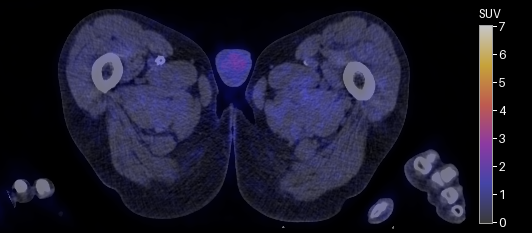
[18F]FDG PET/CT, axial view; fused image.
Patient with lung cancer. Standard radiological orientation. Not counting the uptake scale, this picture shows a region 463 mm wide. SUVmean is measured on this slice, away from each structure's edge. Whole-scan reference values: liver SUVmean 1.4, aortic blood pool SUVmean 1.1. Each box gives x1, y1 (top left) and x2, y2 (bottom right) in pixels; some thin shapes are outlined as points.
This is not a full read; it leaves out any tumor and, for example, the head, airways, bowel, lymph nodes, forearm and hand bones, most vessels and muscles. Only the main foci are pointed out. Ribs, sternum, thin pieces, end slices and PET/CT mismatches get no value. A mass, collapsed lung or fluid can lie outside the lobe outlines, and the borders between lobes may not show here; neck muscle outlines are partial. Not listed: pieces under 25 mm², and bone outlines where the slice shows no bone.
Level of the upper thighs, below the pelvic bones.
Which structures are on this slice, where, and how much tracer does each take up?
On this slice:
- Left gluteus maximus: x1=291 y1=126 x2=361 y2=192; mean SUV 0.4
- Right gluteus maximus: x1=110 y1=118 x2=172 y2=180; mean SUV 0.4
- Left femur: x1=343 y1=61 x2=374 y2=101; mean SUV 0.4
- Right femur: x1=91 y1=53 x2=122 y2=92; mean SUV 0.4